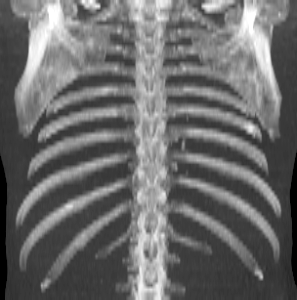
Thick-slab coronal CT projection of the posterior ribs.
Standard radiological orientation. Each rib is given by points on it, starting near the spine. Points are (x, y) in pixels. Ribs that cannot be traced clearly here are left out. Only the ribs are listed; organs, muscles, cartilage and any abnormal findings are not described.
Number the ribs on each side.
Right 1st rib: (120, 7)
Right 2nd rib: (120, 18)
Right 3rd rib: (120, 31)
Right 4th rib: (120, 50)
Right 5th rib: (120, 68) (99, 70) (78, 76)
Right 6th rib: (120, 89) (99, 91) (78, 97)
Right 7th rib: (120, 110) (100, 114) (79, 118)
Right 8th rib: (121, 135) (100, 135) (80, 141)
Right 9th rib: (121, 155) (101, 164) (80, 170)
Right 10th rib: (120, 183) (100, 193) (79, 203)
Right 11th rib: (120, 209) (99, 223) (78, 241)
Right 12th rib: (120, 241) (99, 254)
Left 1st rib: (178, 10)
Left 2nd rib: (178, 20)
Left 3rd rib: (178, 34) (199, 32)
Left 4th rib: (178, 51)
Left 5th rib: (178, 68) (199, 68) (220, 78)
Left 6th rib: (178, 89) (199, 91) (220, 97)
Left 7th rib: (179, 109) (200, 110) (221, 116)
Left 8th rib: (179, 130) (200, 133) (221, 139)
Left 9th rib: (180, 155) (201, 160) (221, 166)
Left 10th rib: (180, 180) (200, 185) (221, 195)
Left 11th rib: (179, 207) (199, 217) (220, 230)
Left 12th rib: (178, 237) (199, 246)